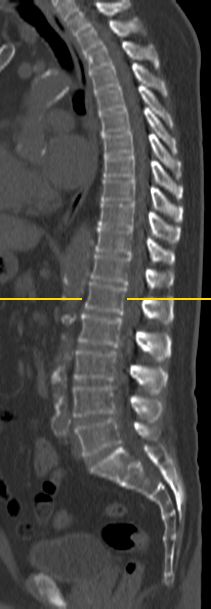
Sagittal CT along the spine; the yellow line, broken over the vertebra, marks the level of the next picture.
The slice is at L1.
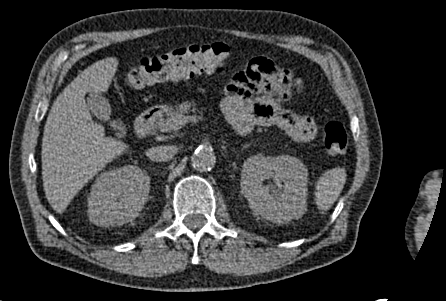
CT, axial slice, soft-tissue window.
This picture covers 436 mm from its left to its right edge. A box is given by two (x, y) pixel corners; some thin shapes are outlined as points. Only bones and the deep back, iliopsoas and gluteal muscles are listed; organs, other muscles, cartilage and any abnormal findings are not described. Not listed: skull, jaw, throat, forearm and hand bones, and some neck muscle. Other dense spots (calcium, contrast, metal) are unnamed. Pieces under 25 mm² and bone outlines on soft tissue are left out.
[{"structure": "L1", "location": "outline (191, 176) (201, 177) (211, 186) (214, 219) (218, 225) (236, 233) (236, 236) (215, 238) (211, 233) (203, 232) (197, 239) (197, 262) (192, 262) (194, 242) (187, 233) (180, 233) (174, 239) (167, 235) (155, 236) (175, 221) (175, 185)"}, {"structure": "left rib 10", "location": "(351, 117)-(358, 136)"}, {"structure": "left rib 11", "location": "(332, 199)-(342, 219)"}, {"structure": "left rib 12", "location": "(280, 239)-(304, 246)"}, {"structure": "right rib 9", "location": "(35, 102)-(47, 118)"}, {"structure": "right rib 10", "location": "(29, 154)-(34, 170)"}, {"structure": "right rib 11", "location": "(49, 216)-(65, 233)"}, {"structure": "right rib 12", "location": "(114, 243)-(133, 250)"}, {"structure": "left paraspinal muscles", "location": "(202, 239)-(279, 272)"}, {"structure": "right paraspinal muscles", "location": "(103, 240)-(190, 273)"}, {"structure": "right psoas muscle", "location": "(163, 210)-(168, 218)"}]